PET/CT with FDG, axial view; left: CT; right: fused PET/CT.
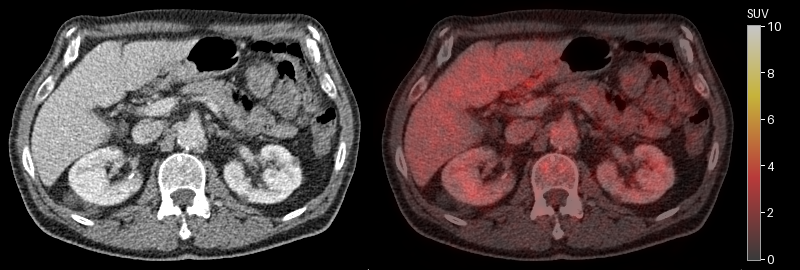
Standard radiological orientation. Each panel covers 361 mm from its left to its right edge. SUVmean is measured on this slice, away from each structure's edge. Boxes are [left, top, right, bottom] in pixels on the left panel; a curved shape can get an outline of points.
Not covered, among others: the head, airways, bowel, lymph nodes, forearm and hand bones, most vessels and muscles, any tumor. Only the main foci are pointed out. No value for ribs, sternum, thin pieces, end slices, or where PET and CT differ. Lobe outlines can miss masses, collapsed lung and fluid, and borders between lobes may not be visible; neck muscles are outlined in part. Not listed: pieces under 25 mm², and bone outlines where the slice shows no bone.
Abdomen.
| Structure | Location | Uptake |
|---|---|---|
| left adrenal gland | [217, 128, 232, 136] | - |
| left kidney | [223, 145, 301, 202] | SUVmean 2.0 |
| right kidney | [68, 146, 141, 204] | SUVmean 2.1 |
| liver | outline 191,39 196,39 184,58 166,65 155,78 136,89 126,90 121,99 107,107 92,107 91,112 107,128 104,141 72,159 50,186 43,184 31,149 37,114 46,99 89,51 108,40 124,46 136,40 182,42 | SUVmean 2.1 |
| pancreas | [182, 79, 239, 124] | SUVmean 1.5 |
| stomach | [160, 37, 239, 82] | SUVmean 0.5; within 1 cm of its outline or inside it: peak SUV 4.0 in this picture |
| aorta | [177, 122, 204, 149] | SUVmean 2.1 |
| inferior vena cava | [133, 119, 162, 144] | SUVmean 1.7 |
| portal and splenic vein | [143, 97, 176, 115] and [206, 99, 219, 115] | SUVmean 1.5 |
| left deep back muscles | [194, 208, 264, 246] | SUVmean 0.6 |
| right deep back muscles | [100, 214, 178, 247] | SUVmean 0.7 |
| left psoas | [208, 163, 227, 195] | - |
| right psoas | [143, 174, 156, 199] | - |
| vertebrae (parts of two levels) | [157, 154, 210, 218] and [166, 205, 179, 215] and [188, 205, 199, 213] and [180, 223, 188, 238] | SUVmean 2.0 |
| right ribs | [37, 80, 48, 96] and [23, 146, 33, 173] and [71, 214, 91, 224] | - |
| left ribs | [322, 77, 335, 95] and [336, 142, 344, 167] and [285, 207, 305, 219] | - |